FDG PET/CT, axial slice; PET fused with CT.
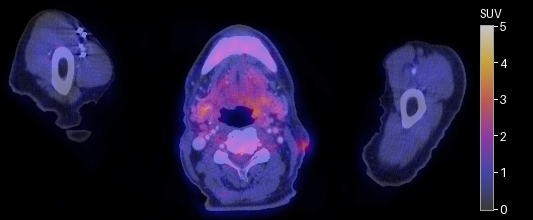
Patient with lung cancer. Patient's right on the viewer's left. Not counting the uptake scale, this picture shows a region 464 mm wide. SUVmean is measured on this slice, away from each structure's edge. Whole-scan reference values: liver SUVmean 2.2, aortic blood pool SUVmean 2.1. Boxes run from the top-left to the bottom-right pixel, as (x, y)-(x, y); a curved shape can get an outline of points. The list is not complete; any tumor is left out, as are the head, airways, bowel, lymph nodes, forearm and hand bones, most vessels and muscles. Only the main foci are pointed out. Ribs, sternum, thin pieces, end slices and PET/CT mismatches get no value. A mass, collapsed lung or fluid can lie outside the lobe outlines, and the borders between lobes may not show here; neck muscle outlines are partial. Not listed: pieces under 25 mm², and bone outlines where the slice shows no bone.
Level of the middle cervical spine.
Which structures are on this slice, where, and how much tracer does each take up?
| Structure | Location | Uptake |
|---|---|---|
| left humerus | (401, 88)-(425, 128) | mean SUV 0.6 |
| right humerus | (52, 45)-(73, 95) | mean SUV 0.7 |
| cervical vertebrae (parts of two levels) | (233, 129)-(253, 143) and (225, 130)-(258, 152) and (256, 149)-(267, 155) and (214, 150)-(226, 160) and outline (259, 155) (269, 157) (264, 162) (249, 167) (246, 172) (247, 180) (244, 180) (233, 166) (216, 162) (216, 159) (227, 158) (234, 166) (243, 169) | - |